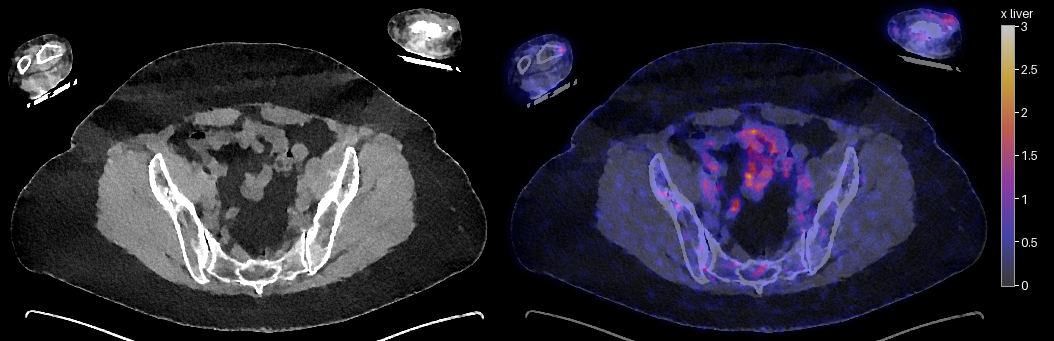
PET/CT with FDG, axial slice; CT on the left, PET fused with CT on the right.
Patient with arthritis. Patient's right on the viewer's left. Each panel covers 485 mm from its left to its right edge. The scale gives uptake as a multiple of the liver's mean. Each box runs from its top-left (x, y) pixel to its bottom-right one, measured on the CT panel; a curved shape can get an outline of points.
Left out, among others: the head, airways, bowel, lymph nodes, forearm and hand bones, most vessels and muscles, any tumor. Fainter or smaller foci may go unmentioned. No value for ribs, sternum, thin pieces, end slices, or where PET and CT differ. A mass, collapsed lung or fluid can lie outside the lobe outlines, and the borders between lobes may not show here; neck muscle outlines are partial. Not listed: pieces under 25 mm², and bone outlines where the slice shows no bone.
The slice passes through the pelvis.
Anatomy and uptake:
- Left iliac artery: (298, 176) to (307, 190)
- Right iliac artery: (206, 176) to (214, 189)
- Left external iliac vein: (297, 190) to (310, 210)
- Right iliac vein: (203, 186) to (214, 207)
- Left deep back muscles: (272, 283) to (285, 290)
- Right deep back muscles: (229, 285) to (248, 292)
- Left gluteus maximus: outline (403, 213) (410, 214) (410, 229) (384, 252) (347, 275) (323, 284) (311, 284) (343, 254); mean uptake 0.2 times the liver's
- Right gluteus maximus: outline (103, 220) (117, 230) (139, 234) (196, 284) (175, 281) (149, 266) (112, 238) (104, 230) and (203, 285) to (213, 289); mean uptake 0.3 times the liver's
- Left gluteus medius: (337, 145) to (410, 249); mean uptake 0.2 times the liver's
- Right gluteus medius: (100, 159) to (179, 255); mean uptake 0.2 times the liver's
- Left gluteus minimus: (348, 146) to (376, 209); mean uptake 0.3 times the liver's
- Right gluteus minimus: outline (135, 154) (140, 154) (145, 160) (146, 181) (168, 219) (152, 209) (135, 189) (131, 172) (131, 159); mean uptake 0.3 times the liver's
- Left iliopsoas: (301, 131) to (356, 195); mean uptake 0.3 times the liver's
- Right iliopsoas: (147, 139) to (205, 199); mean uptake 0.2 times the liver's
- Left ilium: (305, 147) to (358, 273); mean uptake 0.5 times the liver's
- Right ilium: outline (156, 153) (162, 155) (169, 177) (191, 202) (203, 230) (208, 247) (208, 260) (201, 271) (205, 278) (203, 283) (195, 280) (187, 269) (172, 216) (159, 203) (150, 186) (149, 165); mean uptake 0.5 times the liver's
- Sacrum: (207, 235) to (307, 293); mean uptake 0.6 times the liver's